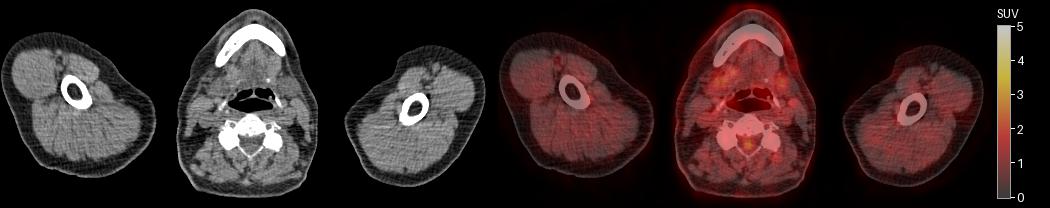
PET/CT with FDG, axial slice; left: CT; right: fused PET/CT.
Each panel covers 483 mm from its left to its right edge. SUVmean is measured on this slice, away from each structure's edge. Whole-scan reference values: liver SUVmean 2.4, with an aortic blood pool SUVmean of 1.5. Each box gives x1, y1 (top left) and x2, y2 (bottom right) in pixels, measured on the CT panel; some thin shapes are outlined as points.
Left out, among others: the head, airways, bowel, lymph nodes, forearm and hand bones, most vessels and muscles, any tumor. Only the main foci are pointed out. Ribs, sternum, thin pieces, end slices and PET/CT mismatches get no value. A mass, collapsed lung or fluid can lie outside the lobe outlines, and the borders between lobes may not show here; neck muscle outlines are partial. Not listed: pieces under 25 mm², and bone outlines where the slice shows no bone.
Level of the middle cervical spine.
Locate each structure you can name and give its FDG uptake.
The left humerus is at x1=399 y1=93 x2=428 y2=125, SUVmean 0.7. Right humerus, x1=61 y1=75 x2=91 y2=109, SUVmean 0.6. Cervical vertebrae (parts of two levels) x1=220 y1=115 x2=280 y2=148 and x1=267 y1=133 x2=280 y2=143 and x1=264 y1=138 x2=279 y2=149: SUVmean 1.4.